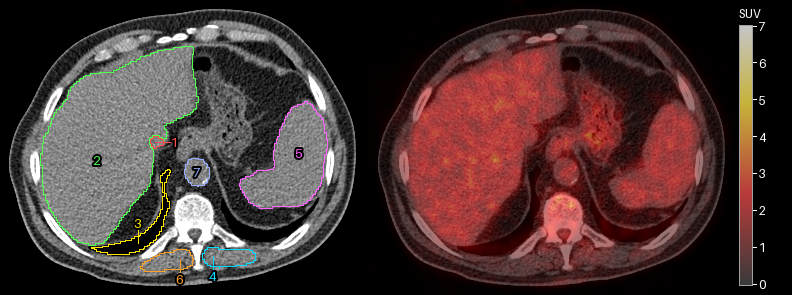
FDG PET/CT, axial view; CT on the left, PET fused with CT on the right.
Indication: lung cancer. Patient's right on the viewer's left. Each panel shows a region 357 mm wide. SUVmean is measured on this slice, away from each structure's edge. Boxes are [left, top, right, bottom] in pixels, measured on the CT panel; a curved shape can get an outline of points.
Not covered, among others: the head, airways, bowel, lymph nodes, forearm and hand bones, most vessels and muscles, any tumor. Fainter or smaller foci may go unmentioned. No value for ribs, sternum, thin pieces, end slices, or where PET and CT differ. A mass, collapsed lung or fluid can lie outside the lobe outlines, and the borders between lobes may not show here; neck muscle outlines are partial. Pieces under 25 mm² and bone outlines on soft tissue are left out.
Lower chest and upper abdomen.
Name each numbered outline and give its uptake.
1: inferior vena cava
2: liver, SUVmean 2.1
3: right lower lobe
4: left deep back muscles, SUVmean 0.9
5: spleen, SUVmean 2.0
6: right deep back muscles, SUVmean 0.8
7: aorta, SUVmean 1.8
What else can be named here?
Left lower lobe: outline 222,203 237,221 256,229 280,229 304,217 295,229 278,239 259,242 240,237 231,229 222,211
Stomach: [193, 53, 252, 163]; SUVmean 2.0
Sternum: [159, 34, 185, 42]
Vertebrae (parts of two levels): [174, 195, 213, 240] and [190, 241, 206, 262]; SUVmean 2.4
Right ribs: [43, 89, 61, 122] and [31, 153, 39, 183] and outline 45,213 49,213 53,222 80,250 89,253 92,257 77,251 60,239 48,223 and outline 173,227 177,233 176,236 171,238 155,254 144,257 144,253
Left ribs: [310, 78, 324, 111] and [327, 152, 332, 185] and [273, 224, 307, 248] and [212, 225, 243, 245]